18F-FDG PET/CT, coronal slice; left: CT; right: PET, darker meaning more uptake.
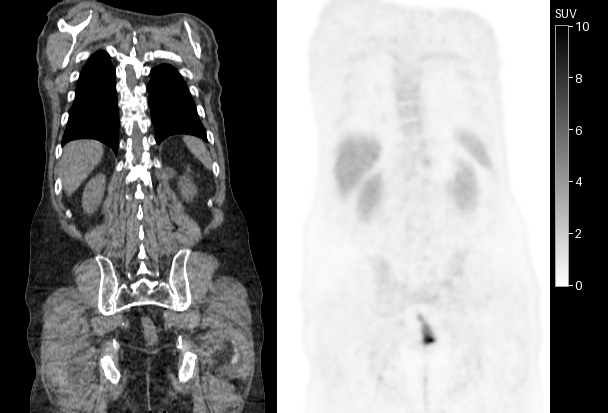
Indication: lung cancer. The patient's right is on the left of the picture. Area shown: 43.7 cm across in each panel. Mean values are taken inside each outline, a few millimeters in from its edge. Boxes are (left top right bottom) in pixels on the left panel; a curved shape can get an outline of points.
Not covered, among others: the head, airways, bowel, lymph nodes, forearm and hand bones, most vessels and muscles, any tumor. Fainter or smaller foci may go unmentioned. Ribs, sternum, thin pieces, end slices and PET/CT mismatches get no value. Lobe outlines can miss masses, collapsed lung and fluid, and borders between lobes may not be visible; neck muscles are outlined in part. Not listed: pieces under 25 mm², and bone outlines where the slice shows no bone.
The plane lies in the back part of the trunk.
Structures:
- Left kidney: (180 179 194 198)
- Right kidney: (81 174 104 212); SUVmean about 2.8, similar to the liver
- Liver: (59 139 102 194); SUVmean about 2.8
- Left lower lobe: (147 63 205 143); SUVmean about 0.5, well below the liver
- Right lower lobe: (62 51 118 154); SUVmean about 0.6, well below the liver
- Spleen: (183 135 210 168); SUVmean about 2.2, below the liver
- Left deep back muscles: (144 188 176 266) and (136 35 156 55); SUVmean about 0.7
- Right deep back muscles: (107 188 137 271) and (113 30 130 53); SUVmean about 0.7
- Left gluteus maximus: (208 278 249 343) and (204 381 237 412); SUVmean about 0.5
- Right gluteus maximus: (43 286 92 412); SUVmean about 0.5
- Left gluteus medius: (187 253 217 298); SUVmean about 0.6
- Right gluteus medius: (74 258 99 305); SUVmean about 0.6
- Left ilium: (169 250 190 310); SUVmean about 1.2
- Left ischium: (178 351 195 382); SUVmean about 0.8
- Left hip bone: (176 337 182 349)
- Right ilium: (95 255 116 314); SUVmean about 1.2
- Right ischium: (101 355 119 382); SUVmean about 0.7
- Right hip bone: (112 341 117 349)
- Sacrum: (113 278 175 312); SUVmean about 1.2
- Left scapula: outline 185,23 188,26 191,39 199,47 199,55 195,53 194,47 192,46 189,39
- Right scapula: outline 90,14 87,24 75,35 67,62 63,66 65,56 70,50 73,39 68,32 60,31 58,25 60,19 66,25 76,26 85,21; SUVmean about 0.8
- Vertebrae (parts of 14 levels): (133 37 135 43) and (129 49 135 57) and (117 53 141 68) and (144 53 151 61) and (119 67 125 87) and (134 67 139 78) and (120 88 141 103) and (122 104 144 120) and (137 120 146 133) and (125 121 132 134) and (143 137 147 148) and (126 139 130 150) and (124 153 151 182) and (146 172 150 187) and (125 174 129 184) and (135 185 143 198) and (137 206 142 219) and (139 227 143 238) and (138 244 144 257) and (137 262 149 273); SUVmean about 1.6
- Right ribs: (107 47 115 55) and (76 53 86 62) and (116 65 120 76) and (70 72 77 82) and (117 84 119 90) and (68 91 73 101) and (61 114 67 126) and (120 141 124 147) and (56 144 60 157) and (117 162 122 169) and (54 179 59 194) and (66 211 70 217)
- Left ribs: (153 51 180 61) and (142 67 149 75) and (181 69 191 78) and (140 83 144 94) and (190 86 197 96) and (143 97 146 108) and (197 105 204 117) and (146 118 149 126) and (207 132 213 143) and (148 135 154 143) and (153 160 158 166) and (213 163 218 175) and (208 200 210 205)
Further areas of uptake in the abdomen or pelvis: (146 327 157 343); peak SUV 9.6 in this picture.